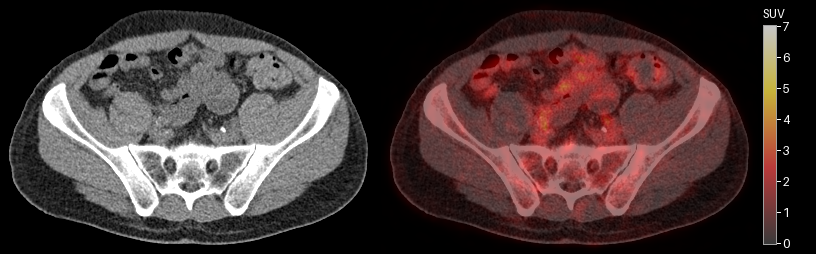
18F-FDG PET/CT, axial view; CT on the left, PET fused with CT on the right.
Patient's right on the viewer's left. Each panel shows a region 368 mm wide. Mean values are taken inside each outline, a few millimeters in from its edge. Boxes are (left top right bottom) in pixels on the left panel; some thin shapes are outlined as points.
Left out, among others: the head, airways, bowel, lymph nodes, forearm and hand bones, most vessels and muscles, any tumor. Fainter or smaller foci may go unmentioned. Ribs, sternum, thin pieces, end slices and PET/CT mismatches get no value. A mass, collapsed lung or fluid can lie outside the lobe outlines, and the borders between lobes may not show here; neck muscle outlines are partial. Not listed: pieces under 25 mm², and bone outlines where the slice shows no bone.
The slice passes through the pelvis.
Left iliac artery: (229 119 237 128). Right iliac artery: (155 116 163 124). The left iliac vein is at (210 128 239 142), SUVmean about 2.1. The right iliac vein is at (149 125 162 136). Left deep back muscles, (195 197 223 221), SUVmean about 0.8. Right deep back muscles (158 196 185 219): SUVmean about 0.9. Left gluteus maximus, (252 188 303 212), SUVmean about 0.5. The right gluteus maximus is at (73 185 129 215), SUVmean about 0.5. Left gluteus medius (263 116 346 190): SUVmean about 0.7. The right gluteus medius is at (38 123 122 192), SUVmean about 0.7. The left iliopsoas is at (237 83 317 142), SUVmean about 0.8. Right iliopsoas, (72 92 149 144), SUVmean about 0.8. The left ilium is at outline 320,77 333,83 337,89 336,102 322,127 287,150 263,177 245,210 240,215 232,215 224,204 227,189 249,164 255,146 274,145 303,121 317,101, SUVmean about 1.4. The right ilium is at outline 58,83 65,85 69,107 87,131 112,148 131,145 129,155 156,193 157,204 149,215 137,212 126,186 102,156 67,135 44,115 46,94, SUVmean about 1.4. Sacrum (130 143 253 210): SUVmean about 1.6.